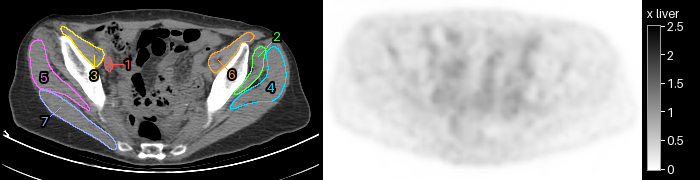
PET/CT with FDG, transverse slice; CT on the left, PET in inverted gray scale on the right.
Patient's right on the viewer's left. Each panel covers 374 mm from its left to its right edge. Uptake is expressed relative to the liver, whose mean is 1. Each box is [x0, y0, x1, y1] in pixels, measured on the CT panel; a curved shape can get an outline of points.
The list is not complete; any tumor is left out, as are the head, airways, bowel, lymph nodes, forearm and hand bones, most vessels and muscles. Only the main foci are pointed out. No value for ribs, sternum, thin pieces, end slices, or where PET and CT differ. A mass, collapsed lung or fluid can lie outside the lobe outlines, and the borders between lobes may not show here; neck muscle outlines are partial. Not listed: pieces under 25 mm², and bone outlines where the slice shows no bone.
Pelvis.
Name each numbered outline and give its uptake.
1: right iliac vein
2: left gluteus minimus, mean uptake 0.2 times the liver's
3: right iliopsoas, mean uptake 0.3 times the liver's
4: left gluteus medius, mean uptake 0.3 times the liver's
5: right gluteus medius, mean uptake 0.3 times the liver's
6: left iliopsoas, mean uptake 0.3 times the liver's
7: right gluteus maximus, mean uptake 0.3 times the liver's
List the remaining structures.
Left iliac artery: [205, 61, 209, 68]
Right iliac artery: [100, 40, 109, 51]
Left iliac vein: [203, 68, 209, 79]
Left gluteus maximus: outline 258,102 272,104 262,116 251,123 203,147 192,149 197,140 218,127 230,115; mean uptake 0.3 times the liver's
Right gluteus minimus: outline 47,37 54,40 62,61 79,84 79,89 53,64 46,44; mean uptake 0.4 times the liver's
Left ilium: [208, 43, 248, 117]; mean uptake 0.4 times the liver's
Right ilium: outline 61,36 71,40 97,73 104,96 101,109 95,106 68,70 59,38; mean uptake 0.5 times the liver's
Sacrum: [138, 144, 164, 158] and [171, 145, 185, 154] and [118, 142, 131, 150]; mean uptake 0.3 times the liver's